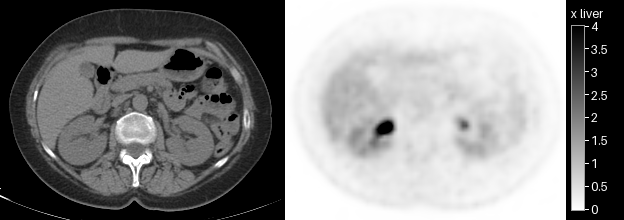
PET/CT with FDG, axial slice; CT on the left, PET in inverted gray scale on the right.
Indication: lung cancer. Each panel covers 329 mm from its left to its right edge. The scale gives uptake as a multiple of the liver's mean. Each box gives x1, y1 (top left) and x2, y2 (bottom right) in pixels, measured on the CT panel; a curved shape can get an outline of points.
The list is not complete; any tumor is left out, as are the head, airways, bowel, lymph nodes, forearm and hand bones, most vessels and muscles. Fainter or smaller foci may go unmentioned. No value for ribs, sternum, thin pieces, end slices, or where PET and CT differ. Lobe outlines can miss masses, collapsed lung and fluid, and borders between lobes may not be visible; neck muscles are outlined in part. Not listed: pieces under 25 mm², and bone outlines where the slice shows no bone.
Abdomen.
Outlined structures:
- Gallbladder: x1=79 y1=61 x2=94 y2=77
- Left kidney: x1=167 y1=115 x2=213 y2=164; mean uptake 1.0 times the liver's
- Right kidney: x1=58 y1=115 x2=106 y2=164; mean uptake 1.4 times the liver's
- Liver: outline 103,45 113,46 113,59 125,50 155,53 174,50 157,67 140,71 121,72 112,66 90,60 81,62 78,67 80,75 92,83 92,105 63,124 55,145 50,148 41,136 38,125 41,88 53,68 68,55 86,46; mean uptake on this slice 1.0 times the whole liver's mean
- Pancreas: x1=112 y1=73 x2=168 y2=91; mean uptake 0.7 times the liver's
- Stomach: x1=159 y1=49 x2=206 y2=80; mean uptake 0.4 times the liver's
- Aorta: x1=132 y1=93 x2=147 y2=109
- Inferior vena cava: x1=112 y1=95 x2=125 y2=105
- Left deep back muscles: x1=142 y1=162 x2=188 y2=194; mean uptake 0.3 times the liver's
- Right deep back muscles: x1=83 y1=165 x2=130 y2=192; mean uptake 0.4 times the liver's
- Left psoas: x1=157 y1=133 x2=162 y2=147
- Right psoas: x1=110 y1=139 x2=114 y2=148
- Vertebrae (parts of two levels): x1=116 y1=112 x2=153 y2=134 and x1=120 y1=150 x2=125 y2=157 and x1=146 y1=151 x2=151 y2=158 and outline 142,155 148,158 148,162 139,167 137,172 138,183 134,186 133,171 123,161 123,158 129,156 136,160
- Right ribs: x1=34 y1=92 x2=36 y2=101 and x1=43 y1=145 x2=54 y2=158
- Left ribs: x1=244 y1=111 x2=249 y2=127 and x1=215 y1=158 x2=227 y2=167
Increased uptake in or close to the left kidney lies at x1=176 y1=121 x2=182 y2=128; peak uptake 2.7 times the liver's mean. On PET there is increased uptake at x1=86 y1=119 x2=109 y2=145, in or next to the right kidney (peak over 4 x liver, where the scale ends).